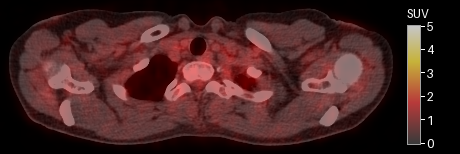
PET/CT with FDG, axial slice; PET fused with CT.
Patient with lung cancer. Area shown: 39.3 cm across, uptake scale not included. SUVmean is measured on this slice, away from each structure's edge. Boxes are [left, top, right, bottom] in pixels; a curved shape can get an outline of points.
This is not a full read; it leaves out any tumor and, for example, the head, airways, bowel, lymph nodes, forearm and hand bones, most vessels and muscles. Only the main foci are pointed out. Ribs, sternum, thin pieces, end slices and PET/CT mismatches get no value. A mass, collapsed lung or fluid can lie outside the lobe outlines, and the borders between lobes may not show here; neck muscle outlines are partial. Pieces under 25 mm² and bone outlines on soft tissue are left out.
Lower neck and top of the chest.
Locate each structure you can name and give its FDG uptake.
Left upper lobe at [240, 77, 250, 87]. The right upper lobe is at [126, 57, 175, 99], SUVmean 0.6. The left thyroid lobe is at [201, 33, 213, 42]. Right thyroid lobe at [187, 32, 200, 41]. Left deep back muscles [203, 96, 231, 121]: SUVmean 0.9. Right deep back muscles [163, 96, 195, 121]: SUVmean 0.8. The left clavicle is at [247, 29, 272, 53]. Right clavicle [139, 25, 167, 43]: SUVmean 0.6. The left humerus is at [330, 52, 363, 89], SUVmean 0.4. Right humerus: [43, 59, 61, 77]. Left scapula [302, 71, 345, 94] and [321, 106, 339, 125]: SUVmean 0.8. The right scapula is at outline 62,64 68,67 75,80 90,81 93,85 88,93 70,98 71,124 65,123 59,113 68,93 48,83 48,78, SUVmean 0.8. Vertebrae (parts of two levels) [183, 62, 213, 79] and [206, 82, 230, 98] and [168, 83, 188, 101]: SUVmean 1.3. The right ribs are at [134, 59, 148, 71] and [164, 80, 177, 96] and [114, 86, 125, 99]. Left ribs: [248, 68, 261, 76] and outline 224,81 229,81 233,83 235,85 238,86 240,88 241,88 243,91 245,91 244,92 244,95 246,97 247,97 248,99 250,99 251,97 253,97 254,96 252,95 251,92 261,92 262,91 267,91 268,92 270,92 270,95 269,95 267,97 267,98 263,99 262,101 254,101 253,99 243,98 242,96 239,96 238,95 233,94 226,86.